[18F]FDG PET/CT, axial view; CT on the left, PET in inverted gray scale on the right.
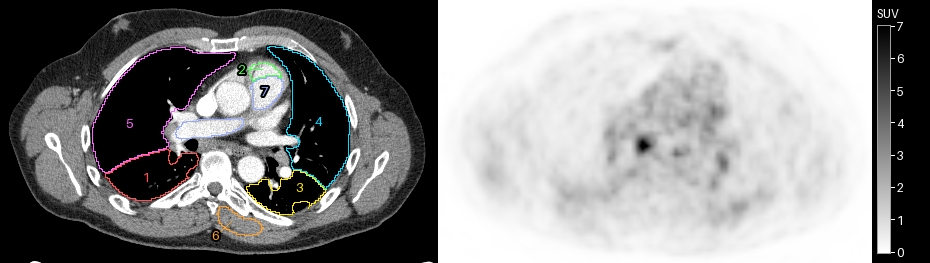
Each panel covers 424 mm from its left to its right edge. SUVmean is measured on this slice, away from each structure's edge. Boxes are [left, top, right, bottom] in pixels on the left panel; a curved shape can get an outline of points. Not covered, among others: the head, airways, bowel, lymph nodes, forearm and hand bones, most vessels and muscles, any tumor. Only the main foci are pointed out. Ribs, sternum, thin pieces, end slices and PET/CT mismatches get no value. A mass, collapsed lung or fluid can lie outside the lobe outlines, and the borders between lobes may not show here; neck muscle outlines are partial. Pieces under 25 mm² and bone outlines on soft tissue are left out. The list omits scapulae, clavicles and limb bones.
Chest.
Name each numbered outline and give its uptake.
1: lower lobe of the right lung, mean SUV 1.2
2: top of the right ventricular outflow tract or start of the pulmonary artery
3: lower lobe of the left lung, mean SUV 1.2
4: upper lobe of the left lung, mean SUV 0.8
5: upper lobe of the right lung, mean SUV 0.6
6: left paraspinal muscles, mean SUV 0.8
7: pulmonary artery, mean SUV 1.8
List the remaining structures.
Aorta: [216, 82, 249, 114] and [238, 156, 265, 183]; mean SUV 1.8
Right paraspinal muscles: [164, 203, 208, 228]; mean SUV 0.9
Sternum: [208, 38, 240, 51]
Vertebrae (parts of two levels): outline 221,153 231,166 229,191 243,201 248,212 241,214 218,197 222,191 218,180 206,184 208,195 199,195 192,202 178,205 187,193 201,185 202,170 213,166 218,169 222,165 and [207, 201, 217, 212]; mean SUV 1.1
Right ribs: [102, 59, 134, 95] and [82, 127, 89, 151] and [87, 167, 98, 185] and outline 196,174 197,183 186,190 174,203 167,207 152,205 and [110, 195, 134, 214]
Left ribs: [290, 41, 316, 61] and [346, 96, 357, 126] and [347, 150, 358, 174] and outline 233,180 269,212 289,219 288,225 270,222 255,215 233,189 and [318, 189, 338, 212]
Focal uptake in the chest, near the midline, next to the pulmonary artery and the lower lobe of the right lung, at [197, 137, 217, 156]: peak above the display maximum of SUV 7. There is a focus of increased uptake in the chest, left of the midline, next to the upper lobe of the left lung (SUV up to 4.0 here), at [279, 153, 289, 171]. There is a focus of increased uptake in the right lung field, in or next to the lower lobe of the right lung (SUV up to 3.0 here), at [171, 151, 176, 159].